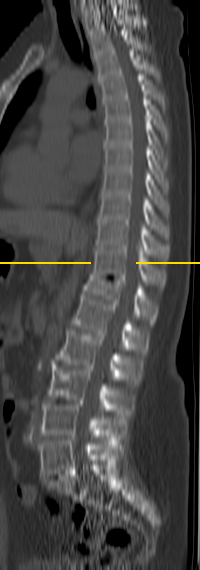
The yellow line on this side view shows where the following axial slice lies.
The line crosses the T11 vertebral body.
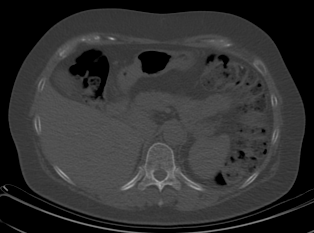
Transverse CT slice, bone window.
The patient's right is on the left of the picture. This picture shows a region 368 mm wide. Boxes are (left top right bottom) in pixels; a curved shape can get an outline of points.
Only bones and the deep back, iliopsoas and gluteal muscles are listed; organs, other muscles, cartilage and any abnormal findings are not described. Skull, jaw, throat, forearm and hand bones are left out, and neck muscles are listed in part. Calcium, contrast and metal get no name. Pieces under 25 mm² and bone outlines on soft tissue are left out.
T11 vertebra: (138 143 180 189). The left deep back muscles are at (164 188 211 209). Right deep back muscles: (108 188 156 206). The right ribs are at (57 49 64 57) and (37 79 44 91) and (35 116 40 134) and (54 166 73 184) and (121 181 132 189). The left ribs are at (254 61 266 74) and (271 95 276 106) and (272 129 278 143) and (240 173 257 188) and (186 179 203 190).